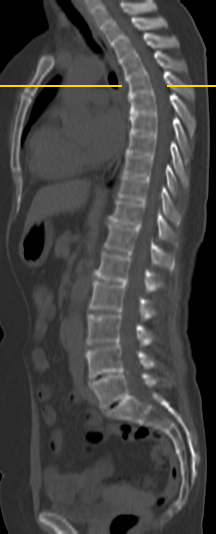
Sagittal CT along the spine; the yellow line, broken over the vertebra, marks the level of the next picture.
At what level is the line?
The slice is at T5.
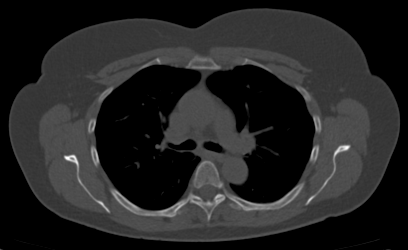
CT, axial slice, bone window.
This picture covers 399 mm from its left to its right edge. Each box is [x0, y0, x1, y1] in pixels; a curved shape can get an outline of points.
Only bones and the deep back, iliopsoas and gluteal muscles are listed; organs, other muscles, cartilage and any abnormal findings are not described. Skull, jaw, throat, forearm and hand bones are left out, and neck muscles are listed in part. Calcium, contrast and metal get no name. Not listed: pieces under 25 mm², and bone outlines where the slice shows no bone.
| Structure | Location |
|---|---|
| T5 | [193, 160, 220, 188] and [190, 195, 225, 219] |
| part of T6 | [193, 195, 200, 199] |
| left rib 2 | [244, 60, 271, 71] |
| left rib 3 | [296, 86, 309, 100] |
| left rib 4 | [313, 115, 320, 133] |
| left rib 5 | [310, 146, 317, 162] |
| left rib 6 | outline 301,183 302,187 297,194 282,207 252,210 240,208 222,189 223,187 228,193 245,201 266,205 277,202 |
| right rib 2 | [138, 60, 155, 70] |
| right rib 3 | [98, 88, 112, 102] |
| right rib 4 | [89, 120, 95, 133] |
| right rib 5 | [92, 146, 98, 167] |
| right rib 6 | outline 112,189 144,211 168,209 191,193 188,201 174,215 153,216 133,213 116,199 |
| sternum | [188, 57, 218, 69] |
| left scapula | [306, 144, 349, 203] |
| right scapula | [64, 154, 108, 211] |
| left paraspinal muscles | [215, 205, 243, 222] |
| right paraspinal muscles | [178, 206, 205, 224] |